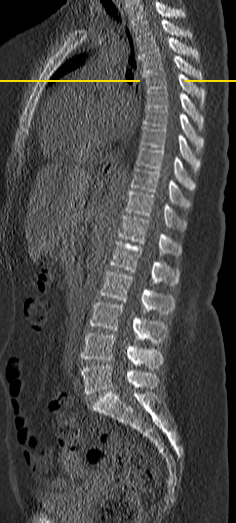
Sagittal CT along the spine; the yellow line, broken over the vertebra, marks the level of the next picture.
The line runs through the body of T5.
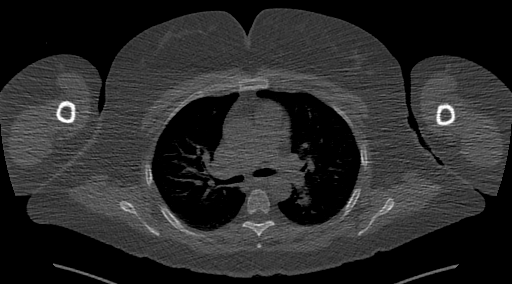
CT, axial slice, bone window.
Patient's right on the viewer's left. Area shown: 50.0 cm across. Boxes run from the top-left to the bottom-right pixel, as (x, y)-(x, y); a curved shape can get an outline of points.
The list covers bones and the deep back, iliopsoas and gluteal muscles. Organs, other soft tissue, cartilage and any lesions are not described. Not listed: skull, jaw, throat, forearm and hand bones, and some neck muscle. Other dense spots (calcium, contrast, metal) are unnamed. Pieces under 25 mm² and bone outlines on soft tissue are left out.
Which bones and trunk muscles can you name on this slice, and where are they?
T5 vertebra: (248, 189)-(270, 212) and (243, 221)-(273, 236). The left 3rd rib is at (332, 104)-(351, 125). The left 4th rib is at (361, 144)-(367, 165). Left 5th rib: (345, 187)-(360, 214). Right 3rd rib: (167, 95)-(197, 119). The right 4th rib is at (146, 164)-(151, 185). Right 5th rib: (160, 206)-(194, 234). Sternum: (237, 77)-(267, 90). The left humerus is at (435, 103)-(455, 125). Right humerus at (55, 100)-(76, 123). The left scapula is at (359, 198)-(394, 233). Right scapula: (120, 201)-(158, 234). The left deep back muscles are at (263, 227)-(293, 243). The right deep back muscles are at (226, 229)-(254, 245).